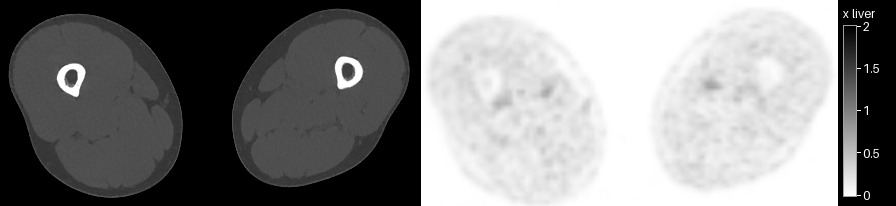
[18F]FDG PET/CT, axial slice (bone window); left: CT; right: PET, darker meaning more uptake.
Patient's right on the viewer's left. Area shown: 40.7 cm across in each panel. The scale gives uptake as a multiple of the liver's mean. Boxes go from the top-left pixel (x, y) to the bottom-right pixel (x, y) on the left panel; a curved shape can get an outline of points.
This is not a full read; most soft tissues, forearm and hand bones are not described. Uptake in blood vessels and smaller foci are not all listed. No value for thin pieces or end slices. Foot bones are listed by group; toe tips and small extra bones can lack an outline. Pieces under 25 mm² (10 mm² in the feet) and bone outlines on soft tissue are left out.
Thighs.
Left femur (334, 54) to (364, 88): mean uptake 0.1 times the liver's. Right femur (56, 62) to (86, 96): mean uptake 0.1 times the liver's.